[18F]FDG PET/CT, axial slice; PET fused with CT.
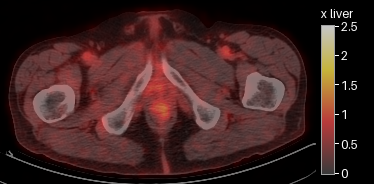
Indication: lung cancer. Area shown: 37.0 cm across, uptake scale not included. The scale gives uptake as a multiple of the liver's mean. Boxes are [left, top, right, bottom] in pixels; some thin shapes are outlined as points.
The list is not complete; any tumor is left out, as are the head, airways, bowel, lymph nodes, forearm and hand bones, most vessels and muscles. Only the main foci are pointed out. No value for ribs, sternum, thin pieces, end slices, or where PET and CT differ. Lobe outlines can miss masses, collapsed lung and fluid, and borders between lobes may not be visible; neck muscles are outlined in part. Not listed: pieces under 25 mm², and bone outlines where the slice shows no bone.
The slice passes through the pelvis.
| Structure | Location | Uptake |
|---|---|---|
| left gluteus maximus | [185, 118, 281, 159] | about 0.2 x liver |
| right gluteus maximus | [38, 128, 141, 163] | about 0.3 x liver |
| left iliopsoas muscle | [238, 61, 252, 76] | - |
| right iliopsoas muscle | [60, 65, 80, 85] | about 0.5 x liver |
| left ischium and pubis | outline 163,57 200,100 219,110 213,126 205,129 198,125 192,106 164,74 161,67 | about 0.2 x liver |
| right ischium and pubis | outline 149,61 151,74 134,101 126,128 119,134 110,133 102,122 103,116 122,104 137,76 | about 0.2 x liver |
| left femur | [243, 73, 284, 110] | about 0.2 x liver |
| right femur | [33, 84, 74, 122] | about 0.2 x liver |